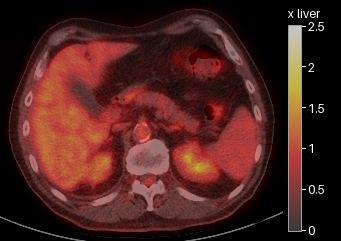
18F-FDG PET/CT, axial slice; fused image.
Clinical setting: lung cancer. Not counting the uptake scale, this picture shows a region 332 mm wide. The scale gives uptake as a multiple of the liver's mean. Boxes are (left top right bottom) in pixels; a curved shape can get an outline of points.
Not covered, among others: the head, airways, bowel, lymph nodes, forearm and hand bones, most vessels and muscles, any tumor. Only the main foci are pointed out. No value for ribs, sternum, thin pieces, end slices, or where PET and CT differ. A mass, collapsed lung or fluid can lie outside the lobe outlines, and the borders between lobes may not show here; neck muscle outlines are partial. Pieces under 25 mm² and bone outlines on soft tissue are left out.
Abdominal level.
Structures:
- Left adrenal gland: (160 124 180 131)
- Right adrenal gland: (106 136 113 140)
- Gallbladder: (71 81 95 108)
- Left kidney: (173 142 217 181); mean uptake 1.2 times the liver's
- Right kidney: (82 151 111 183); mean uptake 1.2 times the liver's
- Liver: (30 42 136 190); mean uptake on this slice 1.1 times the whole liver's mean
- Pancreas: outline 144,91 167,96 179,110 198,122 196,132 188,131 176,121 169,121 154,105 136,104 136,97; mean uptake 0.6 times the liver's
- Spleen: (208 106 255 178); mean uptake 0.8 times the liver's
- Stomach: (121 83 144 99)
- Aorta: (133 123 150 140); mean uptake 0.9 times the liver's
- Inferior vena cava: (112 123 125 131)
- Portal and splenic vein: (103 109 120 121) and (155 110 162 117)
- Left deep back muscles: (155 193 210 217); mean uptake 0.3 times the liver's
- Right deep back muscles: (86 196 143 219); mean uptake 0.3 times the liver's
- Vertebrae (parts of two levels): (127 160 167 174) and (129 181 138 193) and (159 181 164 191) and (136 184 161 210)
- Right ribs: (35 69 41 77) and (25 92 31 106) and (23 121 28 136) and (30 155 37 172) and (52 190 65 200) and (92 193 115 205)
- Left ribs: (229 48 242 64) and (246 81 254 92) and (254 106 260 120) and (255 145 260 161) and (229 185 242 197) and (179 189 204 200)